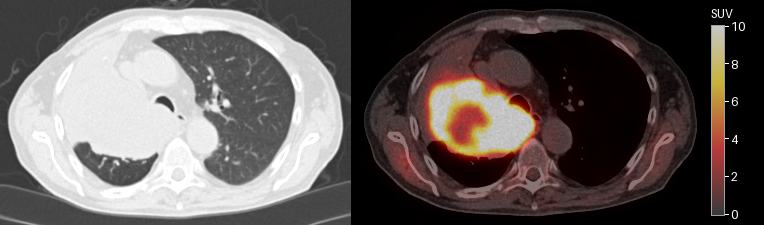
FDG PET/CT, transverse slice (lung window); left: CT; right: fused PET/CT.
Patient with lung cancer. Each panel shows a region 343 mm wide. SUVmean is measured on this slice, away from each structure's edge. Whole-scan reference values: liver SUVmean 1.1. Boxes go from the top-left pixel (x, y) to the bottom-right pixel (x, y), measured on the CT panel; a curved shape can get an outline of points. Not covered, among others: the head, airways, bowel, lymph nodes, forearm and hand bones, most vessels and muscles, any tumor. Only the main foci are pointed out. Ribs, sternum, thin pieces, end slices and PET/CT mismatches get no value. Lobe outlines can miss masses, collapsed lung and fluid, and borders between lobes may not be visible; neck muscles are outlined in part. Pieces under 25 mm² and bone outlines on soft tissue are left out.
Thoracic level.
Lower lobe of the left lung, (204, 133) to (281, 184), mean SUV 0.3, well below the liver. Lower lobe of the right lung at (75, 141) to (98, 166). Upper lobe of the left lung (155, 31) to (294, 143): mean SUV 0.2, well below the liver. Upper lobe of the right lung, (87, 154) to (157, 186), mean SUV 0.5, below the liver. The aorta is at (135, 50) to (177, 86) and (185, 116) to (217, 153), mean SUV 0.7, below the liver. The left paraspinal muscles are at (182, 188) to (214, 204), mean SUV 0.7. The right paraspinal muscles are at (141, 188) to (174, 206), mean SUV 0.7. Left scapula at outline (312, 133) (318, 135) (317, 139) (301, 150) (296, 169) (285, 181) (275, 187) (276, 182) (283, 179) (292, 170) (300, 145). The right scapula is at outline (36, 131) (47, 135) (56, 163) (68, 178) (78, 183) (81, 192) (57, 169) (48, 145) (34, 138) (33, 133). Sternum at (159, 17) to (190, 33). Vertebrae (parts of two levels), (144, 139) to (208, 192) and (176, 202) to (181, 209), mean SUV 1.0. Right ribs at (56, 65) to (71, 93) and (55, 116) to (63, 140) and (70, 156) to (81, 175) and (102, 181) to (146, 197). Left ribs at (258, 41) to (278, 56) and (292, 76) to (300, 90) and (293, 108) to (300, 124) and (272, 147) to (288, 175) and (196, 162) to (200, 171).
Increased uptake in the chest, right of the midline, next to the upper lobe of the right lung covers (71, 74) to (181, 158) (peak above the display maximum of SUV 10).